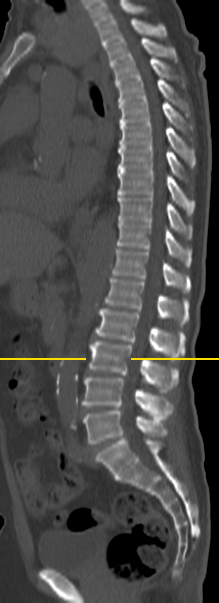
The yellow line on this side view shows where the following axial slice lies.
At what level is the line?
The line runs through the body of L3.
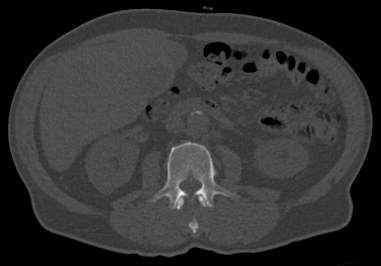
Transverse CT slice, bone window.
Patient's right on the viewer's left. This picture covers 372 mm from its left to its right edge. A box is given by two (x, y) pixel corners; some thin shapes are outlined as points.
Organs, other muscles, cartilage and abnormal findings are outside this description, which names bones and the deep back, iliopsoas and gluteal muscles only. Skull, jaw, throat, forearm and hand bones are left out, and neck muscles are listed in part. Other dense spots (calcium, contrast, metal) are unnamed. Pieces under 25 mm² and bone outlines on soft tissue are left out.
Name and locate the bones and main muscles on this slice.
| Structure | Location |
|---|---|
| part of L2 | (189, 221)-(197, 232) and (178, 197)-(183, 207) and (199, 196)-(205, 204) |
| L3 | (149, 142)-(237, 207) |
| left paraspinal muscles | (201, 196)-(274, 241) |
| right paraspinal muscles | (115, 202)-(188, 243) |
| left psoas muscle | (218, 147)-(240, 184) |
| right psoas muscle | (141, 151)-(160, 187) |